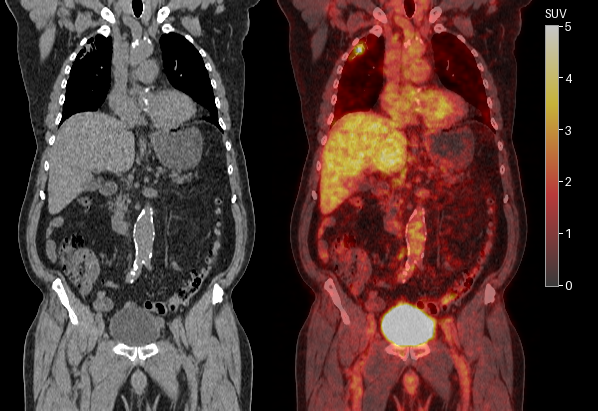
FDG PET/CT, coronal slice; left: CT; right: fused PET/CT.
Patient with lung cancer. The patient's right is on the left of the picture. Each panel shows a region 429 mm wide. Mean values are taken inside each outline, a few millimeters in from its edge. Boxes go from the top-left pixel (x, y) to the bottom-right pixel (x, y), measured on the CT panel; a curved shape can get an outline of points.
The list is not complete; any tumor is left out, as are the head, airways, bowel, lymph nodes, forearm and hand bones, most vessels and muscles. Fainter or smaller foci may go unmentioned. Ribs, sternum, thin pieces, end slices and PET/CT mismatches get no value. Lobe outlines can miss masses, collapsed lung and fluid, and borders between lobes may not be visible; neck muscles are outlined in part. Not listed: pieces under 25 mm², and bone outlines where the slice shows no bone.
The plane lies in the middle of the trunk.
On this slice:
- Urinary bladder: (109, 310) to (158, 346); peak over SUV 5, where the scale ends
- Gallbladder: (85, 180) to (96, 190); SUVmean about 1.0, well below the liver
- Liver: (47, 113) to (133, 213); SUVmean about 3.2
- Left lower lobe: (214, 124) to (221, 130)
- Right lower lobe: outline (81, 107) (89, 107) (89, 108) (90, 109) (96, 109) (96, 110) (85, 110) (84, 111) (84, 112) (76, 112) (75, 113) (71, 113) (70, 114) (70, 115) (69, 115) (68, 116) (68, 117) (66, 117) (65, 118) (65, 119) (64, 119) (63, 120) (63, 121) (62, 121) (61, 122) (61, 123) (59, 123) (59, 122) (60, 121) (60, 120) (62, 117) (62, 116) (66, 116) (67, 115) (67, 114) (69, 114) (70, 113) (72, 113) (73, 112) (73, 111) (74, 111) (75, 110) (75, 109) (80, 109) (81, 108)
- Right middle lobe: (62, 84) to (108, 115); SUVmean about 0.9, well below the liver
- Left upper lobe: (160, 32) to (217, 123); SUVmean about 0.8, well below the liver
- Right upper lobe: (66, 36) to (111, 87); SUVmean about 0.9, well below the liver
- Pancreas: (114, 193) to (129, 213) and (172, 173) to (192, 183); SUVmean about 1.3, below the liver
- Stomach: (151, 128) to (201, 170); SUVmean about 0.9, well below the liver
- Left thyroid lobe: (140, 0) to (150, 23); SUVmean about 1.9, below the liver
- Right thyroid lobe: (122, 0) to (131, 16); SUVmean about 2.0, below the liver
- Myocardium: outline (158, 88) (177, 88) (182, 90) (194, 103) (194, 108) (196, 109) (194, 115) (178, 127) (155, 127) (148, 119) (147, 113) (158, 122) (176, 122) (188, 112) (188, 107) (182, 97) (175, 93) (154, 95); SUVmean about 1.8, below the liver
- Right atrium: (109, 88) to (140, 121); SUVmean about 2.5, below the liver
- Left ventricle: (146, 94) to (187, 121); SUVmean about 2.6, below the liver
- Aorta: (134, 201) to (153, 258) and (130, 41) to (152, 65) and (132, 88) to (135, 91); SUVmean about 2.4, below the liver
- Left common iliac artery: (143, 259) to (152, 267)
- Left external iliac or femoral artery: (173, 317) to (180, 326)
- Right common iliac artery: (125, 259) to (142, 282); SUVmean about 2.1, below the liver
- Right external iliac artery: (96, 312) to (101, 320)
- Left external iliac or femoral vein: (168, 321) to (178, 342)
- Right external iliac or femoral vein: (98, 319) to (103, 333)
- Inferior vena cava: (118, 118) to (133, 136) and (127, 235) to (130, 243); SUVmean about 2.7, below the liver
- Portal and splenic vein: (169, 173) to (177, 177) and (94, 169) to (101, 170)
- Pulmonary artery: (132, 60) to (156, 82); SUVmean about 2.2, below the liver
- Right gluteus minimus: (53, 297) to (63, 320)
- Left iliopsoas: (181, 287) to (211, 359); SUVmean about 0.9
- Right iliopsoas: (65, 291) to (96, 367); SUVmean about 1.0
- Left pubic bone: (139, 343) to (157, 361); SUVmean about 1.8
- Left ilium: (212, 283) to (222, 303); SUVmean about 0.9
- Right ilium: outline (56, 278) (61, 283) (70, 309) (76, 317) (75, 326) (71, 322) (67, 308) (63, 305) (57, 291) (52, 286); SUVmean about 1.2
- Right pubic bone: (112, 343) to (135, 361); SUVmean about 2.1
- Left clavicle: (157, 8) to (168, 22); SUVmean about 1.2
- Right clavicle: (101, 8) to (114, 22); SUVmean about 1.4
- Right ribs: (97, 26) to (108, 35) and (80, 38) to (84, 44) and (70, 53) to (74, 59) and (65, 66) to (69, 72) and (61, 79) to (65, 87) and (59, 96) to (63, 104) and (56, 113) to (60, 123) and (49, 135) to (54, 144) and (45, 160) to (47, 168) and (40, 190) to (44, 198)
- Left ribs: (163, 24) to (173, 31) and (185, 36) to (192, 42) and (200, 49) to (204, 55) and (205, 64) to (211, 70) and (211, 81) to (215, 87) and (215, 98) to (219, 108) and (218, 118) to (224, 128) and (226, 141) to (229, 149) and (228, 165) to (231, 172) and (231, 195) to (235, 202)
There is a focus of increased uptake in the chest, right of the midline, next to the right upper lobe (peak over SUV 5, where the scale ends), at (84, 47) to (88, 52).